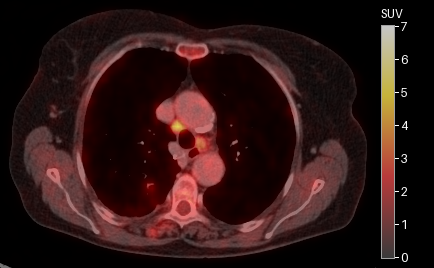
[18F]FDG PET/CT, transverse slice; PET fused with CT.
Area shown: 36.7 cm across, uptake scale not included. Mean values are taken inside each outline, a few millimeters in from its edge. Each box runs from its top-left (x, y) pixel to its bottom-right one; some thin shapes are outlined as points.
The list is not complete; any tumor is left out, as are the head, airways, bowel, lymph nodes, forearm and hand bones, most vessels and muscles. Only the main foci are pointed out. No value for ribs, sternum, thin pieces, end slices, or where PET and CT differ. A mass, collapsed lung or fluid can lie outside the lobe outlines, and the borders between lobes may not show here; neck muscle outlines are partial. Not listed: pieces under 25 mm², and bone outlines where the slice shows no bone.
The slice passes through the chest.
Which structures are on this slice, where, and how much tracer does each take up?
Lower lobe of the left lung (204, 188) to (251, 223): mean SUV 0.5. The upper lobe of the left lung is at (192, 54) to (294, 216), mean SUV 0.4. Upper lobe of the right lung, (84, 58) to (183, 215), mean SUV 0.5. The aorta is at (175, 91) to (215, 129) and (192, 153) to (225, 186), mean SUV 1.8. Left paraspinal muscles (186, 224) to (212, 240): mean SUV 0.9. The right paraspinal muscles are at (147, 222) to (177, 238), mean SUV 1.6. The left scapula is at outline (318, 179) (323, 181) (322, 187) (311, 196) (298, 212) (285, 218) (270, 236) (266, 237) (266, 234) (282, 218) (303, 204) (308, 198) (314, 182). The right scapula is at outline (52, 168) (58, 171) (60, 182) (68, 193) (73, 206) (92, 222) (97, 232) (84, 217) (69, 205) (64, 191) (47, 175) (47, 170). The sternum is at (177, 43) to (207, 58). Vertebrae (parts of two levels) at (181, 174) to (194, 182) and outline (192, 182) (195, 184) (195, 210) (205, 216) (209, 224) (193, 220) (181, 226) (171, 218) (156, 220) (172, 209) (173, 187) (177, 184) (192, 191) (195, 189). The right ribs are at (87, 49) to (127, 99) and (78, 154) to (86, 187) and (93, 204) to (121, 224). Left ribs at outline (262, 61) (271, 64) (287, 84) (285, 87) (290, 93) (289, 96) (297, 114) (298, 136) (289, 100) and (283, 174) to (292, 196) and (197, 196) to (201, 205) and (239, 221) to (261, 232).
Focal uptake in the chest, near the midline, next to the aorta and the upper lobe of the right lung, at (172, 122) to (182, 130): SUV up to 5.0 here.